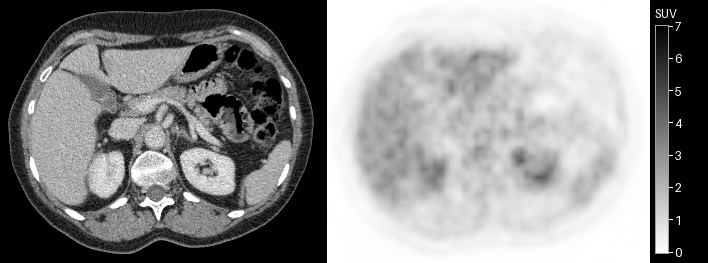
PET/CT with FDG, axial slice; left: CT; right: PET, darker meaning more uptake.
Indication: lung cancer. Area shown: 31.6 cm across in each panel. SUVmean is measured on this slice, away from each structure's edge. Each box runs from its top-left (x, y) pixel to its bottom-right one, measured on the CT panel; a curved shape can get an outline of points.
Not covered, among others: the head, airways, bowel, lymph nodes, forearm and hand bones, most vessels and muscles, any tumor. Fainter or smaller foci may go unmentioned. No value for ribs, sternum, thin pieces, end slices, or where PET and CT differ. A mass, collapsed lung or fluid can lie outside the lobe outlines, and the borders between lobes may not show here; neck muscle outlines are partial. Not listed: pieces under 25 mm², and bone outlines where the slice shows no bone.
Abdominal level.
| Structure | Location | Uptake |
|---|---|---|
| left adrenal gland | (176, 127) to (193, 141) | - |
| gallbladder | (82, 76) to (107, 98) | - |
| left kidney | (181, 148) to (235, 195) | SUVmean 2.8, above the liver |
| right kidney | (88, 151) to (124, 196) | SUVmean 3.0, above the liver |
| liver | (31, 44) to (192, 204) | SUVmean 2.4 |
| pancreas | outline (167, 87) (183, 87) (193, 97) (195, 104) (209, 117) (207, 127) (210, 129) (207, 129) (196, 118) (198, 116) (194, 112) (193, 106) (178, 101) (162, 101) (155, 96) (144, 98) (153, 91) | SUVmean 1.6, below the liver |
| spleen | (244, 140) to (290, 204) | SUVmean 1.9, below the liver |
| stomach | (174, 42) to (224, 81) | SUVmean 0.7, well below the liver |
| aorta | (145, 127) to (164, 147) | SUVmean 1.9, below the liver |
| inferior vena cava | (110, 117) to (140, 138) | SUVmean 1.8, below the liver |
| portal and splenic vein | outline (171, 102) (178, 102) (189, 111) (220, 144) (218, 146) (210, 143) (195, 130) (191, 130) (187, 117) and (131, 97) to (161, 112) | SUVmean 2.1, similar to the liver |
| left deep back muscles | (164, 204) to (224, 233) | SUVmean 0.9 |
| right deep back muscles | (90, 208) to (152, 236) | SUVmean 1.0 |
| vertebrae (parts of two levels) | (131, 151) to (172, 183) and (141, 197) to (173, 218) | SUVmean 2.0 |
| right ribs | (41, 67) to (50, 79) and (28, 100) to (33, 112) and (30, 157) to (38, 179) and (110, 198) to (127, 207) and (65, 208) to (83, 220) | - |
| left ribs | (282, 76) to (289, 86) and (290, 107) to (295, 118) and (278, 164) to (287, 184) and (183, 192) to (198, 201) and (228, 210) to (243, 216) | - |
On PET there is increased uptake at (191, 158) to (196, 161) and (208, 175) to (220, 179), in or next to the left kidney (highest among them: peak SUV 4.5 in this picture).